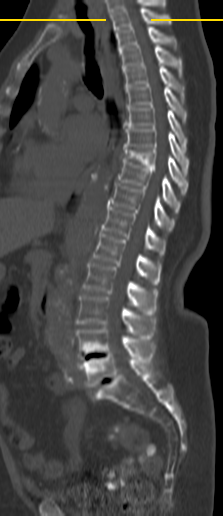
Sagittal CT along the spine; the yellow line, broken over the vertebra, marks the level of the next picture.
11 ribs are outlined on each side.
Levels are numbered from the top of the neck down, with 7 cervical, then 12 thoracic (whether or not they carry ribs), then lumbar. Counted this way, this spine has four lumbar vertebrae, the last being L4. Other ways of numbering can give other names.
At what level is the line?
Level: T1.
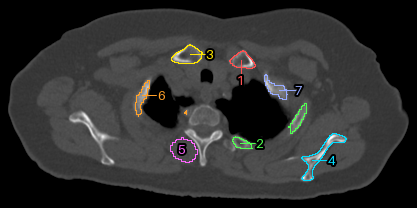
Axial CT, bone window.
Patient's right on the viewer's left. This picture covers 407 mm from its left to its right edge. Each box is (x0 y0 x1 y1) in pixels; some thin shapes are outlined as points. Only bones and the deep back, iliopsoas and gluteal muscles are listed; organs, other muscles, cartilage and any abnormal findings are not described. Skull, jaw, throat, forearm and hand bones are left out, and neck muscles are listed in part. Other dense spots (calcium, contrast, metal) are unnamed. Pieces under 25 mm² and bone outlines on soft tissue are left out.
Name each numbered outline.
1: left clavicle
2: left rib 2
3: right clavicle
4: left scapula
5: right paraspinal muscles
6: right rib 1
7: left rib 1
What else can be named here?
T1: (188 105 218 125) and outline 185,129 192,129 201,139 206,139 213,132 221,132 220,138 210,142 204,149 206,162 203,165 199,162 198,146 185,133
Part of T2: (224 140 234 150)
Right scapula: outline 77,110 84,111 112,138 103,143 112,163 101,161 100,151 87,127 70,121 69,116
Left paraspinal muscles: (208 143 232 165)